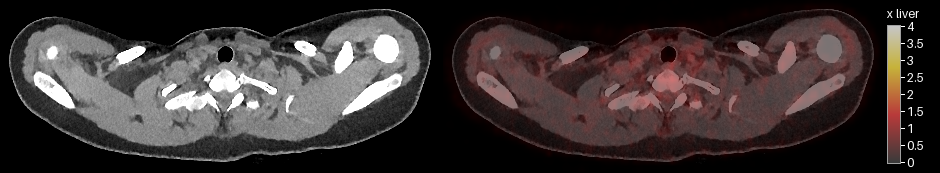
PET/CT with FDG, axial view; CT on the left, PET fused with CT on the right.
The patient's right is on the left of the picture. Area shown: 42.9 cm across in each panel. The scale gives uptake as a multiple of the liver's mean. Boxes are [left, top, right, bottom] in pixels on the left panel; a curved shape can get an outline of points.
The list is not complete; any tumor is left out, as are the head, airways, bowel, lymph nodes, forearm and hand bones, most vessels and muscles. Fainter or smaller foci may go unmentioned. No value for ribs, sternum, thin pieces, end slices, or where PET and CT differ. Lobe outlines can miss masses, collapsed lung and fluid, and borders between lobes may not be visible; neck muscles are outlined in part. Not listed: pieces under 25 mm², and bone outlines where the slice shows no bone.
Level of the thoracic inlet.
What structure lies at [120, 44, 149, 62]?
Right clavicle.
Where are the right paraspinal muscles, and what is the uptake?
At [186, 108, 218, 132]; about 0.3 x liver.
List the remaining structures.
Left scapula: outline 392,76 398,79 397,86 379,92 349,114 335,118 365,87 384,83 and [335, 38, 368, 74]; about 0.4 x liver
Vertebrae (parts of two levels): [209, 72, 240, 91] and [186, 93, 215, 109] and [232, 93, 258, 111]; about 0.8 x liver
Left humerus: [370, 32, 401, 68]; about 0.1 x liver
Left lobe of the thyroid: [224, 43, 237, 48]
Right ribs: [162, 84, 174, 95] and [163, 91, 197, 109]
Left rib: [242, 75, 276, 93]
Left paraspinal muscles: [228, 108, 254, 132]; about 0.3 x liver
Left clavicle: [292, 40, 314, 54]
Right humerus: [40, 41, 65, 69]; about 0.2 x liver
Right scapula: outline 40,64 48,70 51,80 70,95 77,112 69,111 38,89 35,78; about 0.4 x liver
Right lobe of the thyroid: [209, 44, 223, 54]